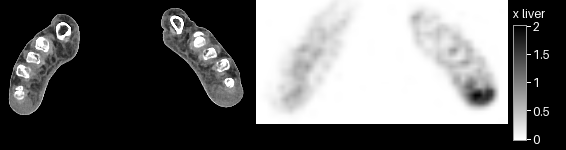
FDG PET/CT, axial slice; CT on the left, PET in inverted gray scale on the right.
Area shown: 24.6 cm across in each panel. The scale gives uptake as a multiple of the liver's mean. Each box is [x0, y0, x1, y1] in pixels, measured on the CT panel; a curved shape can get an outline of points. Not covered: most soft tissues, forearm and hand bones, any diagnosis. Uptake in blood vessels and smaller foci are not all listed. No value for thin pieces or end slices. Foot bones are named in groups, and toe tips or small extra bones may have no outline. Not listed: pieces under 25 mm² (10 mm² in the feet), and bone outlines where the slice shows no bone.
Ankle or foot level.
The left metatarsal bones are at [195, 35, 217, 59] and [218, 58, 229, 71] and [227, 78, 233, 88] and [176, 30, 181, 32]. Right metatarsal and toe bones at [27, 38, 48, 62] and [56, 21, 71, 39] and [18, 64, 28, 77] and [15, 87, 23, 99]. Left toe bones at [171, 15, 183, 29] and [196, 30, 203, 34].
There is a focus of increased uptake in the left ankle or foot (peak above 2 times the liver's mean, the top of the scale), at [207, 78, 238, 105]. A blood vessel, other physiologic uptake, inflammation or a lesion can look like this.